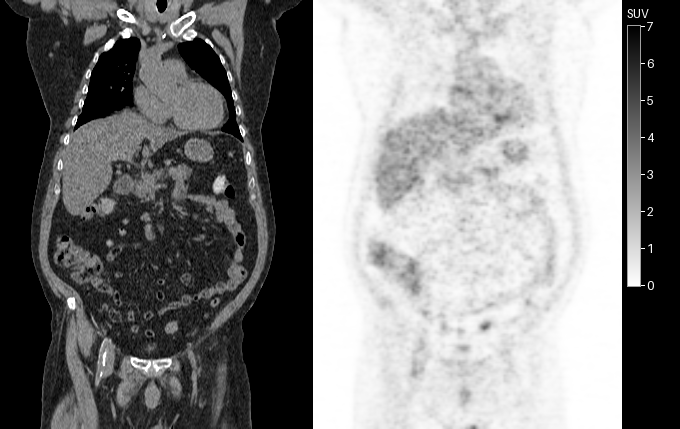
[18F]FDG PET/CT, coronal view; CT on the left, PET in inverted gray scale on the right.
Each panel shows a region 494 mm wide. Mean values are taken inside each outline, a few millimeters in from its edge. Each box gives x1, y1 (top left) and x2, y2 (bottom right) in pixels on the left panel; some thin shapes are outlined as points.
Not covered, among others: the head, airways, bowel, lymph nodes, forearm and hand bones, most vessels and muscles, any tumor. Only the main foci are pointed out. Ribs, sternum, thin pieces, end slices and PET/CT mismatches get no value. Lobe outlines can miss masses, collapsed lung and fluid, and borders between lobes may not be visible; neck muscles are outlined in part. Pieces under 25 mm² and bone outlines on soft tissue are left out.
The plane lies in the middle of the trunk.
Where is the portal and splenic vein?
At x1=107 y1=148 x2=137 y2=162.
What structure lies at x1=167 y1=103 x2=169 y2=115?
Right ventricle.
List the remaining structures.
Right iliopsoas: x1=78 y1=315 x2=92 y2=351; SUVmean 0.8
Left clavicle: x1=170 y1=11 x2=194 y2=36; SUVmean 1.6
Main pulmonary artery: x1=164 y1=60 x2=188 y2=83; SUVmean 1.4
Right lower lobe: x1=75 y1=101 x2=125 y2=128; SUVmean 0.6
Right external iliac or femoral artery: x1=97 y1=339 x2=108 y2=372; SUVmean 1.5
Stomach: x1=184 y1=139 x2=213 y2=162; SUVmean 2.1
Left pubic bone near the pubic tubercle: x1=153 y1=358 x2=171 y2=372; SUVmean 1.2
Right ribs: x1=120 y1=28 x2=131 y2=38 and x1=105 y1=39 x2=113 y2=50 and x1=93 y1=54 x2=97 y2=63 and x1=86 y1=69 x2=90 y2=78 and x1=82 y1=86 x2=86 y2=93 and x1=79 y1=99 x2=82 y2=108 and x1=72 y1=116 x2=76 y2=125 and x1=65 y1=135 x2=68 y2=143 and x1=58 y1=161 x2=61 y2=169 and x1=54 y1=184 x2=59 y2=192
Myocardium: outline 187,81 205,82 219,92 223,99 223,119 221,123 205,130 189,130 173,123 169,101 176,101 180,98 177,88 179,84; SUVmean 1.6
Right pubic bone: x1=130 y1=358 x2=149 y2=370; SUVmean 1.4
Left ribs: x1=187 y1=30 x2=195 y2=40 and x1=205 y1=39 x2=212 y2=48 and x1=220 y1=56 x2=223 y2=63 and x1=227 y1=71 x2=231 y2=81 and x1=232 y1=92 x2=235 y2=100 and x1=236 y1=107 x2=239 y2=115 and x1=239 y1=126 x2=244 y2=136 and x1=246 y1=152 x2=249 y2=164 and x1=249 y1=178 x2=253 y2=186
Pancreas: outline 182,163 190,169 190,173 185,179 175,181 171,177 164,177 162,173 155,180 153,188 146,192 144,196 138,196 133,192 140,176 151,174 156,169 162,169 165,172 166,167 174,167; SUVmean 2.1
Left femoral vein: x1=189 y1=354 x2=192 y2=361
Right thyroid lobe: x1=145 y1=0 x2=159 y2=21; SUVmean 1.2
Right atrium: x1=134 y1=84 x2=167 y2=123; SUVmean 1.9
Liver: x1=62 y1=111 x2=184 y2=214; SUVmean 2.4
Left ventricle: x1=170 y1=88 x2=218 y2=123; SUVmean 1.8
Right ilium: x1=67 y1=298 x2=74 y2=308
Left upper lobe: outline 194,39 200,39 219,58 219,63 223,67 229,86 233,111 235,112 235,125 240,138 222,130 230,117 226,97 198,72 193,70 178,50 180,43 188,43; SUVmean 0.5
Right middle lobe: x1=84 y1=79 x2=131 y2=106; SUVmean 0.7
Right upper lobe: x1=90 y1=37 x2=139 y2=81; SUVmean 0.6
Urinary bladder: x1=146 y1=345 x2=154 y2=351
Aorta: x1=140 y1=52 x2=172 y2=98; SUVmean 1.7
Left thyroid lobe: x1=160 y1=0 x2=179 y2=21; SUVmean 1.3
Right clavicle: x1=117 y1=9 x2=133 y2=21; SUVmean 0.9
Right femoral vein: x1=105 y1=345 x2=113 y2=368; SUVmean 1.3